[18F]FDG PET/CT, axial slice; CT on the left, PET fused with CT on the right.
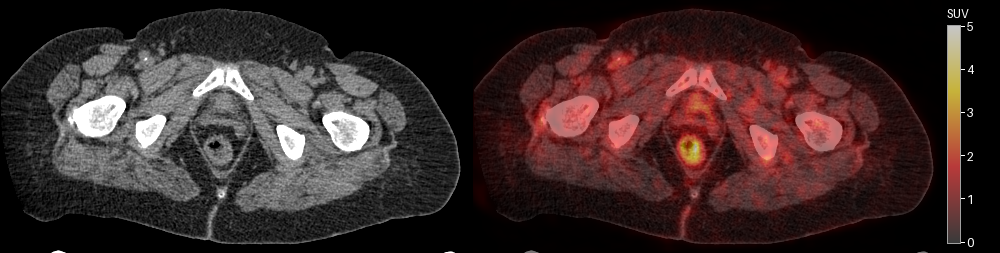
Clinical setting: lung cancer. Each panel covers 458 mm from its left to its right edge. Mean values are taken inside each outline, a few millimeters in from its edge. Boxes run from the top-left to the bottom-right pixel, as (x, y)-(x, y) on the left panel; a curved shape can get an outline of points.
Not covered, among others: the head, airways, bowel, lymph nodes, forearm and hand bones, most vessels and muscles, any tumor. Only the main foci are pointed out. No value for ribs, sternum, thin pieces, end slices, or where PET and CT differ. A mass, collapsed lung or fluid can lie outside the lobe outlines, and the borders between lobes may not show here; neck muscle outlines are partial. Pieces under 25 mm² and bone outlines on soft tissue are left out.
Pelvis.
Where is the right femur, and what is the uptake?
At (70, 95)-(125, 136); mean SUV 1.3.
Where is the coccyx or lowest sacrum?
At (218, 190)-(223, 197).
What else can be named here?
Left iliopsoas muscle: (323, 92)-(342, 109); mean SUV 1.1
Right gluteus maximus: (58, 141)-(194, 199); mean SUV 0.6
Left pubis: (226, 69)-(253, 100); mean SUV 1.5
Right ischium: (135, 115)-(165, 148); mean SUV 1.4
Right iliopsoas muscle: (107, 77)-(130, 94); mean SUV 0.9
Left femur: (322, 111)-(369, 151); mean SUV 1.3
Left gluteus maximus: (240, 152)-(384, 211); mean SUV 0.7
Left ischium: (277, 124)-(303, 159); mean SUV 1.6
Right pubis: (192, 69)-(222, 97); mean SUV 1.6
There is increased uptake outside the named organs at (220, 144)-(223, 152) (SUV up to 4.9 here).